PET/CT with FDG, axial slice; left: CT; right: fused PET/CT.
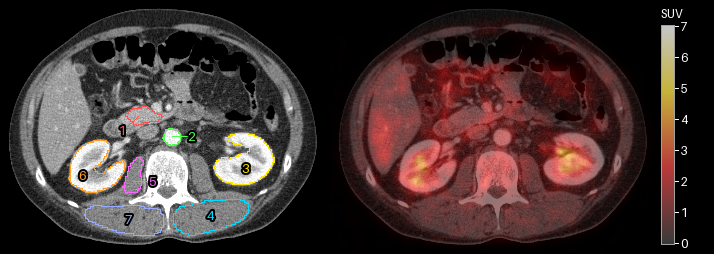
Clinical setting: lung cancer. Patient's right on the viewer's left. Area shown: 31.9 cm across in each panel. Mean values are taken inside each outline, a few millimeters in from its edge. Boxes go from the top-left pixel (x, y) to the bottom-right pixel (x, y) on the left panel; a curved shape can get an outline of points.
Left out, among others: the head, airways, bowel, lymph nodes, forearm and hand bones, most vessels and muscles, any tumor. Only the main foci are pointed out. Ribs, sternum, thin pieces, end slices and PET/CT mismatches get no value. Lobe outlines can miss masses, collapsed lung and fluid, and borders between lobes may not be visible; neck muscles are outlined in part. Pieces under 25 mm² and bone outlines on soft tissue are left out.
Abdomen.
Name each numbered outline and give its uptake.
1: pancreas, mean SUV 1.1
2: aorta, mean SUV 1.7
3: left kidney, mean SUV 2.2
4: left paraspinal muscles, mean SUV 0.8
5: right psoas muscle, mean SUV 1.0
6: right kidney, mean SUV 2.5
7: right paraspinal muscles, mean SUV 0.8
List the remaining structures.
Gallbladder: (76, 65) to (84, 75)
Liver: (38, 62) to (91, 173); mean SUV 1.4
IVC: (138, 125) to (158, 138)
Left psoas muscle: (188, 154) to (212, 190); mean SUV 1.1
Vertebra: (128, 151) to (197, 218); mean SUV 2.0
Right ribs: (36, 168) to (44, 184) and (67, 200) to (77, 205)
Left rib: (284, 154) to (291, 170)
Increased uptake in or close to the left kidney lies at (230, 151) to (240, 158); SUV up to 4.3 here.